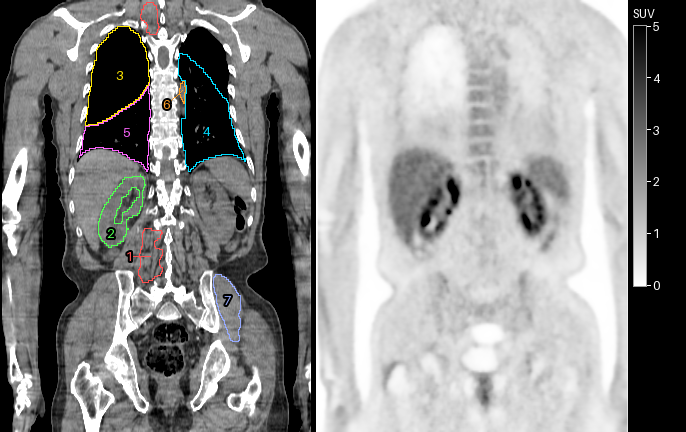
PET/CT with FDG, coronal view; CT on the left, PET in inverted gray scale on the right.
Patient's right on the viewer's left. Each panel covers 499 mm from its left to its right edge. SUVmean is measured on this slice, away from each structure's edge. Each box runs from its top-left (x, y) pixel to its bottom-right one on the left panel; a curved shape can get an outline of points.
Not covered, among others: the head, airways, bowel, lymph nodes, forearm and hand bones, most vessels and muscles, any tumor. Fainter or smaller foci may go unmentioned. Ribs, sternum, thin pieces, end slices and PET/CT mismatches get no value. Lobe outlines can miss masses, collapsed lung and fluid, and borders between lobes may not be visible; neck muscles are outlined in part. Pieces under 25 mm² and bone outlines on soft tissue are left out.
The plane lies in the back part of the trunk.
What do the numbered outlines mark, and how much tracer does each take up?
1: right paraspinal muscles, mean SUV 0.9
2: right kidney, mean SUV 3.6, above the liver
3: upper lobe of the right lung, mean SUV 0.3, well below the liver
4: lower lobe of the left lung, mean SUV 0.9, well below the liver
5: lower lobe of the right lung, mean SUV 1.0, well below the liver
6: aorta
7: left gluteus medius, mean SUV 0.8
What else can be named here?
Left kidney: (193, 172) to (234, 243); mean SUV 3.7, above the liver
Liver: (73, 149) to (138, 250); mean SUV 2.6
Upper lobe of the left lung: (179, 26) to (228, 99); mean SUV 0.6, well below the liver
Spleen: (204, 158) to (249, 197); mean SUV 2.3, similar to the liver
Left paraspinal muscles: (173, 216) to (204, 282) and (165, 0) to (183, 34); mean SUV 0.9
Left gluteus maximus: (245, 313) to (273, 375); mean SUV 0.8
Right gluteus maximus: (66, 332) to (74, 352)
Right gluteus medius: (70, 272) to (115, 366); mean SUV 0.8
Right gluteus minimus: outline (107, 342) (106, 350) (104, 351) (99, 361) (93, 361) (93, 358) (97, 354) (99, 349) (103, 348) and (108, 325) to (112, 336)
Left iliac bone, acetabulum and ischium: (190, 341) to (229, 410); mean SUV 0.9
Left iliac bone: (199, 270) to (218, 333); mean SUV 1.4
Right iliac bone, acetabulum and ischium: outline (115, 270) (129, 270) (131, 272) (132, 291) (128, 297) (127, 313) (134, 327) (128, 332) (125, 340) (135, 371) (137, 389) (140, 396) (147, 402) (145, 412) (137, 410) (132, 399) (115, 377) (112, 367) (105, 361) (105, 355) (115, 333) (116, 314) (118, 312) (119, 288); mean SUV 1.0
Sacrum: (129, 288) to (160, 327) and (174, 292) to (204, 326) and (156, 306) to (179, 319); mean SUV 1.2
Left femur: (228, 369) to (260, 415); mean SUV 0.6
Right femur: (71, 364) to (113, 431) and (105, 364) to (115, 371); mean SUV 0.5
Left humerus: (293, 130) to (308, 175); mean SUV 0.5
Right humerus: (2, 148) to (26, 224); mean SUV 0.5
Left scapula: outline (247, 5) (253, 5) (254, 10) (232, 25) (237, 32) (240, 43) (249, 49) (248, 59) (243, 62) (236, 35) (228, 23) (223, 18) (217, 17) (212, 13) (200, 13) (197, 9) (234, 18); mean SUV 0.8
Right scapula: outline (58, 9) (65, 9) (81, 23) (95, 21) (106, 14) (122, 13) (121, 15) (110, 15) (109, 17) (101, 18) (87, 25) (79, 37) (76, 59) (71, 60) (67, 51) (76, 45) (77, 32) (61, 17) (54, 15) (54, 12); mean SUV 0.9
Vertebrae (parts of 17 levels): (158, 0) to (163, 8) and (160, 14) to (164, 24) and (141, 21) to (146, 27) and (157, 28) to (166, 39) and (146, 33) to (179, 50) and (165, 49) to (173, 71) and (152, 51) to (160, 71) and (151, 72) to (174, 87) and (151, 90) to (175, 104) and (151, 105) to (177, 122) and (150, 123) to (178, 139) and (153, 140) to (177, 159) and (174, 160) to (178, 173) and (155, 162) to (159, 175) and (155, 179) to (181, 206) and (160, 204) to (174, 224) and (146, 205) to (156, 213) and (180, 205) to (192, 213) and (154, 220) to (157, 227) and (180, 221) to (183, 227) and (164, 228) to (171, 245) and (165, 246) to (171, 264) and (165, 265) to (171, 280) and (154, 281) to (181, 294); mean SUV 1.7
Right ribs: (123, 21) to (137, 27) and (100, 25) to (112, 36) and (141, 37) to (145, 41) and (90, 46) to (96, 53) and (148, 53) to (152, 59) and (85, 63) to (92, 75) and (149, 68) to (151, 76) and (83, 84) to (89, 97) and (80, 107) to (86, 122) and (76, 137) to (81, 152) and (149, 139) to (151, 148) and (150, 163) to (153, 171) and (69, 169) to (73, 183) and (149, 188) to (153, 197) and (69, 202) to (73, 211) and (76, 228) to (81, 236)
Left ribs: (190, 19) to (217, 32) and (180, 33) to (185, 41) and (224, 46) to (230, 55) and (174, 49) to (178, 59) and (228, 67) to (235, 76) and (174, 68) to (176, 76) and (228, 86) to (233, 97) and (230, 107) to (235, 120) and (236, 130) to (243, 147) and (178, 137) to (181, 147) and (247, 158) to (253, 173) and (180, 162) to (184, 169) and (184, 186) to (189, 194) and (252, 188) to (255, 201) and (247, 216) to (251, 226)
On PET there is increased uptake at (196, 176) to (204, 189), (205, 212) to (221, 231) and (216, 190) to (225, 220), in or next to the left kidney (highest among them: peak above the display maximum of SUV 5). Increased uptake in or close to the right kidney lies at (104, 198) to (121, 227), (120, 223) to (125, 229) and (131, 179) to (142, 203); highest among them: peak above the display maximum of SUV 5.